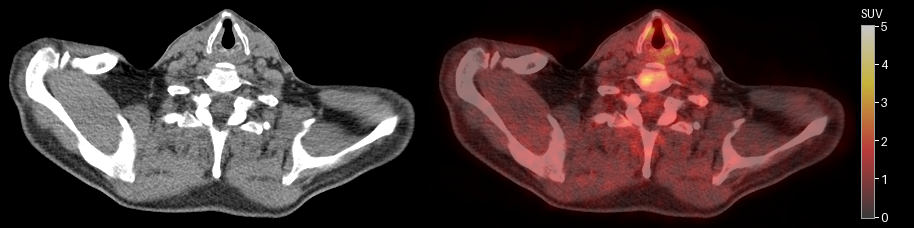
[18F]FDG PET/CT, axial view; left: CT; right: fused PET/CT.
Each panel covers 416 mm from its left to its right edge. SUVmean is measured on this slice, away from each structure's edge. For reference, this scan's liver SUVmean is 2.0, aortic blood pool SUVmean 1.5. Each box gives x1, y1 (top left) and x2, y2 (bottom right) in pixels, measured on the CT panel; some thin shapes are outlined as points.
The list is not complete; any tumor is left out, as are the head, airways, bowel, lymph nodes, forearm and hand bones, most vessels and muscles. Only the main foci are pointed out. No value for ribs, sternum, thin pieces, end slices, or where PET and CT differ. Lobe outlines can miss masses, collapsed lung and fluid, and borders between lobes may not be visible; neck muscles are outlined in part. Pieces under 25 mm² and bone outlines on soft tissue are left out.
Level of the thoracic inlet.
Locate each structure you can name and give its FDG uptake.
Left deep back muscles x1=226 y1=130 x2=258 y2=174: SUVmean 0.9. The right deep back muscles are at x1=177 y1=127 x2=212 y2=171, SUVmean 1.1. The right clavicle is at x1=60 y1=53 x2=117 y2=73, SUVmean 0.7. Left scapula outline 395,116 398,120 391,132 328,166 305,170 288,184 284,183 293,166 294,137 303,127 304,120 314,121 300,138 300,143 311,156 322,157 352,146: SUVmean 1.1. Right scapula outline 44,49 58,55 58,65 45,81 45,87 88,142 102,152 112,154 118,147 119,133 124,127 120,119 132,131 135,155 131,181 122,181 89,162 68,126 29,93 28,68 37,53: SUVmean 0.7. The vertebrae (parts of four levels) are at x1=217 y1=62 x2=233 y2=68 and x1=199 y1=69 x2=257 y2=91 and x1=191 y1=93 x2=212 y2=123 and x1=228 y1=98 x2=255 y2=123 and x1=179 y1=113 x2=201 y2=126 and x1=242 y1=121 x2=261 y2=132 and x1=211 y1=129 x2=225 y2=177, SUVmean 2.2. The right ribs are at x1=168 y1=85 x2=191 y2=94 and x1=165 y1=113 x2=184 y2=122. Left ribs: x1=257 y1=94 x2=277 y2=106 and x1=257 y1=122 x2=270 y2=129.